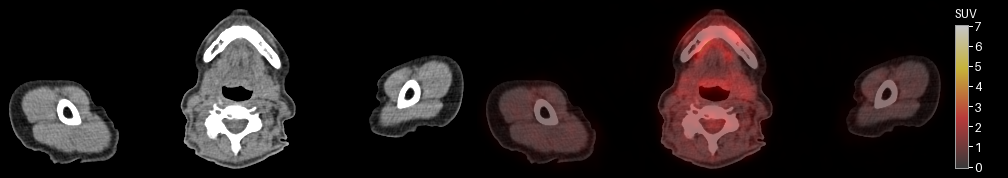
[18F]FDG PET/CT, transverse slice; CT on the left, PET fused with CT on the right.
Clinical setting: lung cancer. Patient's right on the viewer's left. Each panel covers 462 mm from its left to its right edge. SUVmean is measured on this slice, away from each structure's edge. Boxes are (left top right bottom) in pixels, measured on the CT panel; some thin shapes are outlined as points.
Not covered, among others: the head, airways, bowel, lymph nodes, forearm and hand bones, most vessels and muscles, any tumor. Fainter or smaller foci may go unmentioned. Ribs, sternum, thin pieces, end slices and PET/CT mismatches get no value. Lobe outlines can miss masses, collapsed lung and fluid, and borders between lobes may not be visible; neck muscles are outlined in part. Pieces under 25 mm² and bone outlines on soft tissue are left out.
Level of the middle cervical spine.
Left humerus, (398 79 420 107), SUVmean about 0.5. Right humerus (57 99 80 124): SUVmean about 0.4. The cervical vertebra is at outline 214,105 220,109 228,106 255,108 249,114 258,114 258,130 239,138 236,153 226,133 217,131 213,134 205,124 211,111 217,115 222,113.
There is a focus of increased uptake at the level of the middle of the neck, over 4 cm in front of the spine, near the midline (peak SUV 3.0 in this picture), at (221 40 234 54).